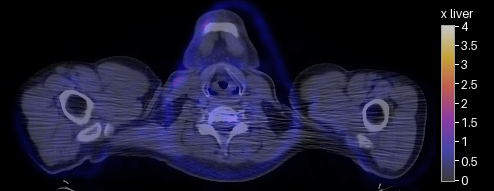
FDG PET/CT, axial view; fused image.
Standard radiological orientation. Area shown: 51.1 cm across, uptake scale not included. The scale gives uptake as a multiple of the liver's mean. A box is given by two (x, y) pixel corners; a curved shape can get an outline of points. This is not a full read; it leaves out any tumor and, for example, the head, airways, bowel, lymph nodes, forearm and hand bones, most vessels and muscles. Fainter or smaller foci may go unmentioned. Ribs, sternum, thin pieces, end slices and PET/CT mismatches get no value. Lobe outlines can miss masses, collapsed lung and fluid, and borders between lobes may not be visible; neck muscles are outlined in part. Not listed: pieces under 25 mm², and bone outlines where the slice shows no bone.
Level of the lower cervical spine.
On this slice:
Left deep back muscles (part): (230, 137)-(253, 160); mean uptake 0.4 times the liver's
Right deep back muscles (part): (186, 135)-(214, 156); mean uptake 0.3 times the liver's
Right clavicle: (105, 126)-(110, 132)
Left humerus: (363, 98)-(388, 131); mean uptake 0.2 times the liver's
Right humerus: (60, 90)-(93, 123); mean uptake 0.2 times the liver's
Left scapula: (359, 136)-(368, 146)
Right scapula: (78, 123)-(100, 140)
Cervical vertebrae (parts of two levels): (201, 106)-(245, 122) and (233, 123)-(246, 130) and (198, 124)-(213, 131) and (201, 130)-(244, 144); mean uptake 0.7 times the liver's